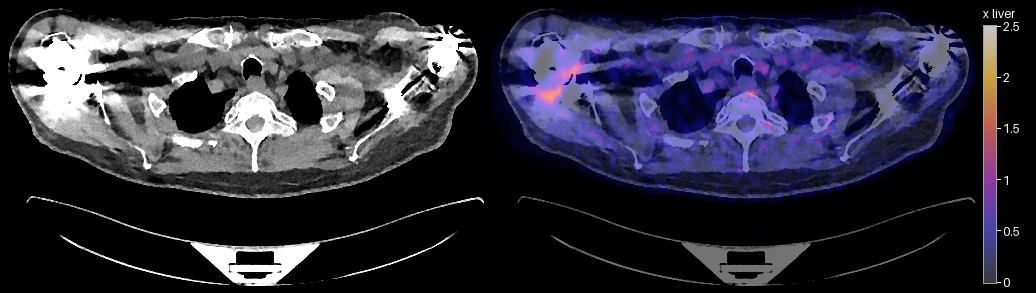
FDG PET/CT, axial view; left: CT; right: fused PET/CT.
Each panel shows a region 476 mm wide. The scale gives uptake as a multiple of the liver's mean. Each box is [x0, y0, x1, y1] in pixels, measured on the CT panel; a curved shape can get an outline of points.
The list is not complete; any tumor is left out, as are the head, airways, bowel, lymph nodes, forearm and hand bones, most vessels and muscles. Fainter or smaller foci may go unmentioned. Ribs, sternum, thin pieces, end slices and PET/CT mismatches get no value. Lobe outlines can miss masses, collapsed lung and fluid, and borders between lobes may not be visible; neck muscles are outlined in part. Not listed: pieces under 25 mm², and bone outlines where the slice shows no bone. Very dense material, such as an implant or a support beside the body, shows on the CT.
Level of the thoracic inlet.
Left upper lobe [283, 70, 326, 126]: mean uptake 0.2 times the liver's. Right upper lobe, [165, 76, 234, 134], mean uptake 0.2 times the liver's. Left thyroid lobe: [251, 47, 274, 66]. Right thyroid lobe at [232, 47, 250, 68]. The left deep back muscles are at [262, 136, 296, 166], mean uptake 0.4 times the liver's. Right deep back muscles, [216, 137, 250, 166], mean uptake 0.4 times the liver's. Left clavicle [268, 29, 319, 48]: mean uptake 0.4 times the liver's. The right clavicle is at [191, 27, 234, 49], mean uptake 0.3 times the liver's. The left humerus is at [429, 33, 459, 75], mean uptake 0.1 times the liver's. The right humerus is at [39, 35, 70, 91], mean uptake 0.1 times the liver's. The left scapula is at outline 410,70 416,72 415,82 426,78 434,87 428,94 413,98 396,120 363,141 357,148 356,160 350,160 357,145 389,120 390,101 395,95 400,97 398,88, mean uptake 0.2 times the liver's. The right scapula is at outline 80,82 101,87 105,117 112,127 122,127 123,139 136,145 150,166 145,167 138,149 123,143 118,131 113,135 107,124 89,111 87,100 83,101 72,92, mean uptake 0.3 times the liver's. The vertebrae (parts of two levels) are at [237, 93, 274, 111] and outline 240,110 251,115 270,112 275,122 290,130 286,134 272,132 260,142 256,172 251,167 251,147 239,134 229,130, mean uptake 0.5 times the liver's. Right ribs: [174, 71, 196, 83] and [148, 93, 164, 115] and [224, 107, 235, 122] and [170, 136, 215, 147]. The left ribs are at [316, 81, 334, 99] and [274, 108, 295, 129] and [318, 113, 343, 132].
Focal uptake in or next to an arm or hand, at [51, 91, 68, 101]: peak uptake 1.6 times the liver's mean.